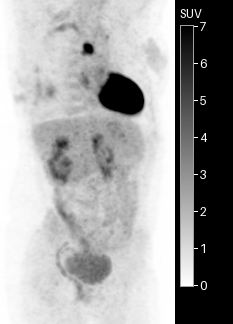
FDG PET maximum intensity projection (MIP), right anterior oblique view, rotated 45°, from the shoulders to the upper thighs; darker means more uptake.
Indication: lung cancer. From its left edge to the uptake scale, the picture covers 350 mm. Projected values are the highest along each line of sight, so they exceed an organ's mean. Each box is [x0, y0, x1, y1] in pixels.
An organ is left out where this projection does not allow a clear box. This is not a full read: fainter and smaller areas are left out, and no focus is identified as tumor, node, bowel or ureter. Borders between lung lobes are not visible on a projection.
The heart is at [77, 64, 146, 119], peak above SUV 7, the top of the scale. Left kidney, [86, 129, 123, 188], peak SUV 6.0 in this picture. The right kidney is at [44, 132, 83, 192], peak SUV 6.1 in this picture. Urinary bladder, [63, 252, 112, 286], peak SUV 4.5 in this picture.
There is a focus of increased uptake in the chest, near the midline (peak above SUV 7, the top of the scale), at [79, 40, 95, 57]. Focal uptake in the right lung field, in or next to the right upper lobe, at [54, 24, 65, 31]: peak SUV 3.7 in this picture. A focus of increased uptake lies in the chest, right of the midline, at [68, 22, 79, 31]; peak SUV 3.5 in this picture.